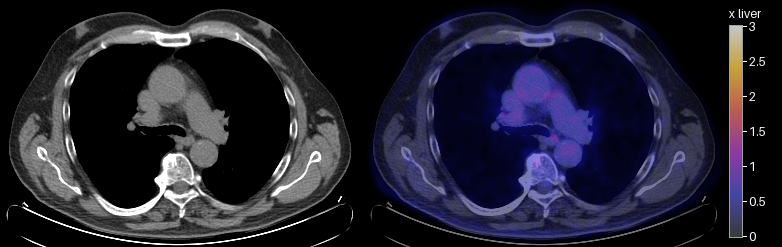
FDG PET/CT, axial view; left: CT; right: fused PET/CT.
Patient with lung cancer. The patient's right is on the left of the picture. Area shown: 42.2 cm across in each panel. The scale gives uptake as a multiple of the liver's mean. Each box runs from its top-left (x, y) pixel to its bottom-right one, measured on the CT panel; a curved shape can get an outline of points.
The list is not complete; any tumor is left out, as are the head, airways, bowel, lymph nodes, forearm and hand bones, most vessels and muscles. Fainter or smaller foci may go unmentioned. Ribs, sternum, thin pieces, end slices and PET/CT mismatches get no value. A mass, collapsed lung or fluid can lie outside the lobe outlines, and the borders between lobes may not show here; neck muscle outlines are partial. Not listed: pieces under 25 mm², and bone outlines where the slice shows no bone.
Chest.
| Structure | Location | Uptake |
|---|---|---|
| left lower lobe | (202, 147) to (283, 202) | mean uptake 0.2 times the liver's |
| right lower lobe | (83, 137) to (173, 207) | mean uptake 0.2 times the liver's |
| left upper lobe | (175, 39) to (288, 150) | mean uptake 0.2 times the liver's |
| right upper lobe | (70, 44) to (172, 164) | mean uptake 0.2 times the liver's |
| aorta | (148, 66) to (186, 102) and (189, 139) to (218, 166) | mean uptake 0.7 times the liver's |
| pulmonary artery | (185, 93) to (226, 142) and (143, 118) to (155, 122) | mean uptake 0.7 times the liver's |
| left deep back muscles | (187, 200) to (214, 218) | mean uptake 0.2 times the liver's |
| right deep back muscles | (150, 201) to (176, 219) | mean uptake 0.2 times the liver's |
| left scapula | outline (315, 151) (319, 153) (320, 159) (312, 162) (301, 178) (273, 195) (277, 188) (291, 183) (305, 171) (310, 156) | - |
| right scapula | outline (39, 147) (46, 151) (50, 161) (58, 168) (62, 179) (69, 185) (77, 187) (80, 193) (60, 180) (55, 167) (38, 155) (37, 149) | - |
| sternum | (156, 33) to (190, 46) | - |
| vertebrae (parts of two levels) | (162, 153) to (193, 184) and (164, 191) to (197, 206) and (179, 207) to (183, 216) | mean uptake 0.6 times the liver's |
| right ribs | (65, 70) to (74, 85) and (63, 103) to (69, 120) and (66, 137) to (75, 161) and outline (156, 179) (163, 183) (165, 188) (155, 203) (143, 212) (132, 215) (114, 214) (99, 201) (98, 197) (121, 209) (141, 206) (159, 192) | - |
| left ribs | (240, 39) to (266, 60) and (285, 89) to (294, 105) and (290, 121) to (296, 138) and (273, 156) to (289, 182) and (197, 175) to (200, 181) and (196, 181) to (207, 197) | - |